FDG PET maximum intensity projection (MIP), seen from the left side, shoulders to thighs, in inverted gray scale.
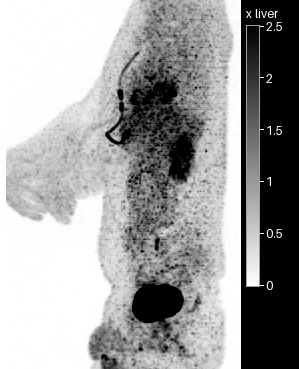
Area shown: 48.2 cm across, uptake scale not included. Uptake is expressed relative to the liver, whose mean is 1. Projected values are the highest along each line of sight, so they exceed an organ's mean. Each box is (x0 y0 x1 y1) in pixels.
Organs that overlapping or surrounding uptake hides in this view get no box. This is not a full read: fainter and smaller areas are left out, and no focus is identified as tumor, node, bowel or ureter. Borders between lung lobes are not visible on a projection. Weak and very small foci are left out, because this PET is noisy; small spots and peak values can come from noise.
Heart, (116 60 181 124), peak over 2.5 x liver, where the scale ends. Urinary bladder, (130 285 181 328), peak over 2.5 x liver, where the scale ends. Kidney region (158 126 196 191): peak over 2.5 x liver, where the scale ends.
An area of increased uptake lies in or beside an arm, covering (104 101 131 144); peak over 2.5 x liver, where the scale ends. There is a focus of increased uptake in or beside an arm (peak over 2.5 x liver, where the scale ends), at (116 87 123 101). Uptake in or beside an arm can be tracer in a vein, in tubing or on the skin.
Further areas of uptake project over the abdomen or pelvis at (141 280 183 308); peak over 2.5 x liver, where the scale ends.